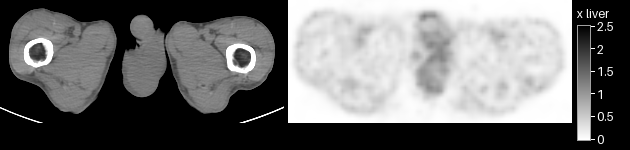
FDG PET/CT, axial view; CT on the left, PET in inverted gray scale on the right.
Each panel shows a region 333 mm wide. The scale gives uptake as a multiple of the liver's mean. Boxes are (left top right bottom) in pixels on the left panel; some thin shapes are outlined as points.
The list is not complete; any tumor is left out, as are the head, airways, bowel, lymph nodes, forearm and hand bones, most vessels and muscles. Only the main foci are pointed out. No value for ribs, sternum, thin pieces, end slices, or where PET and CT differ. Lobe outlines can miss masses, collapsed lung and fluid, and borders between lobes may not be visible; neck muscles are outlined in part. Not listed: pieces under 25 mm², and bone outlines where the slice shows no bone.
Level of the upper thighs, below the pelvic bones.
Structures:
- Left gluteus maximus: (211 79 238 105); mean uptake 0.2 times the liver's
- Right gluteus maximus: (43 77 69 105)
- Left femur: (226 43 255 73); mean uptake 0.3 times the liver's
- Right femur: (24 38 53 67); mean uptake 0.3 times the liver's